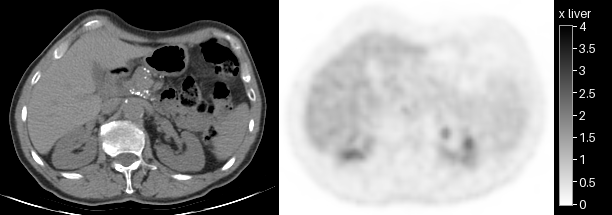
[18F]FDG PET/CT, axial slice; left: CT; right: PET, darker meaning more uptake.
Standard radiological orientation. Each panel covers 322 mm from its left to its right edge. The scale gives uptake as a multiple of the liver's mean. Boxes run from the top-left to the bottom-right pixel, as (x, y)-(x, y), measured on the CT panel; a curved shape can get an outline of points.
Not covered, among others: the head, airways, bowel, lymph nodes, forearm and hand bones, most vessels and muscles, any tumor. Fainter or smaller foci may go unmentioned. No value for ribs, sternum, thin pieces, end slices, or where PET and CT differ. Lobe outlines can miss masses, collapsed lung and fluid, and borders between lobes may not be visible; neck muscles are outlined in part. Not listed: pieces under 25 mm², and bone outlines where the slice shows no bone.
The slice passes through the abdomen.
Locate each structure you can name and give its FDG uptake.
[{"structure": "gallbladder", "location": "(93, 64)-(104, 81)"}, {"structure": "left kidney", "location": "(157, 131)-(203, 171)", "uptake": "mean uptake 1.2 times the liver's"}, {"structure": "right kidney", "location": "(52, 128)-(96, 168)", "uptake": "mean uptake 1.2 times the liver's"}, {"structure": "liver", "location": "(28, 30)-(153, 153)", "uptake": "here 1.0 times the whole liver's mean"}, {"structure": "pancreas", "location": "(112, 67)-(151, 92)", "uptake": "mean uptake 0.6 times the liver's"}, {"structure": "spleen", "location": "(213, 103)-(248, 159)", "uptake": "mean uptake 0.8 times the liver's"}, {"structure": "stomach", "location": "(144, 45)-(188, 74)", "uptake": "mean uptake 0.3 times the liver's"}, {"structure": "aorta", "location": "(122, 98)-(143, 119)", "uptake": "mean uptake 0.8 times the liver's"}, {"structure": "inferior vena cava", "location": "(101, 98)-(118, 113)"}, {"structure": "left deep back muscles", "location": "(133, 171)-(197, 195)", "uptake": "mean uptake 0.3 times the liver's"}, {"structure": "right deep back muscles", "location": "(61, 174)-(123, 195)", "uptake": "mean uptake 0.3 times the liver's"}, {"structure": "left psoas", "location": "(146, 147)-(150, 155)"}, {"structure": "right psoas", "location": "(99, 152)-(104, 161)"}, {"structure": "vertebra", "location": "(103, 130)-(143, 156) and outline (139, 160) (146, 165) (139, 165) (129, 172) (132, 191) (128, 192) (126, 190) (127, 180) (125, 173) (116, 169) (116, 165) (129, 167)"}, {"structure": "right ribs", "location": "(32, 72)-(39, 83) and (22, 106)-(25, 119) and (32, 151)-(41, 164) and (61, 173)-(80, 178)"}, {"structure": "left ribs", "location": "(248, 89)-(254, 100) and (249, 120)-(253, 130) and (223, 158)-(234, 169) and (173, 175)-(190, 179)"}]
On PET there is increased uptake at (187, 141)-(191, 146), in or next to the left kidney (peak uptake 2.2 times the liver's mean). On PET there is increased uptake at (67, 152)-(76, 157), in or next to the right kidney (peak uptake 2.2 times the liver's mean).